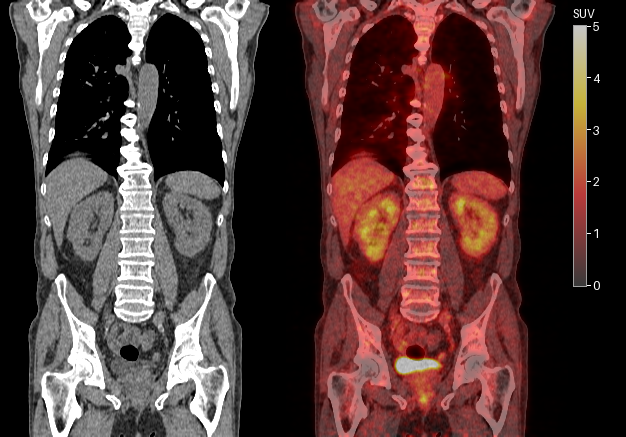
[18F]FDG PET/CT, coronal view; CT on the left, PET fused with CT on the right.
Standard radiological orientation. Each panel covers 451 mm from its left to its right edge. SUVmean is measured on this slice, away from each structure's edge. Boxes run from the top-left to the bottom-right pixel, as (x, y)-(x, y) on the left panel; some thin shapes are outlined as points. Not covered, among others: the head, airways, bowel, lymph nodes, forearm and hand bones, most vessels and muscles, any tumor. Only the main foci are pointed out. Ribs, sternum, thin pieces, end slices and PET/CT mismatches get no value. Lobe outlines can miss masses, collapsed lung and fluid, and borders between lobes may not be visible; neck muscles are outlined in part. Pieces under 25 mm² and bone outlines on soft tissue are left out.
The plane lies in the back part of the trunk.
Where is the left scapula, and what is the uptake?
Outline (206, 6) (223, 8) (228, 16) (231, 19) (235, 19) (237, 23) (235, 49) (237, 97) (233, 108) (230, 108) (231, 60) (218, 24) (201, 18) (201, 11); SUVmean 1.0.
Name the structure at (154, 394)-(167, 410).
Left inferior pubic (ischiopubic) ramus and ischium, SUVmean 1.1.
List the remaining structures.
Right humerus: (26, 0)-(50, 23); SUVmean 0.4
Aorta: (137, 64)-(157, 130); SUVmean 1.8, similar to the liver
Left humerus: (224, 0)-(248, 20); SUVmean 0.6
Right upper lobe: (56, 17)-(130, 113); SUVmean 0.6, well below the liver
Sacrum: (114, 308)-(152, 322); SUVmean 1.3
Right clavicle: (74, 0)-(89, 10); SUVmean 0.7
Left kidney: (163, 191)-(211, 256); SUVmean 2.6, above the liver
Left iliac vein: (154, 311)-(164, 322)
Spleen: (165, 171)-(219, 198); SUVmean 1.8, similar to the liver
Right gluteus medius: (34, 289)-(58, 374); SUVmean 0.9
Liver: (46, 158)-(106, 247); SUVmean 2.0
Left lower lobe: (148, 81)-(223, 185); SUVmean 0.3, well below the liver
Right scapula: outline (66, 6) (69, 6) (69, 7) (71, 9) (72, 11) (72, 18) (70, 18) (69, 20) (62, 20) (61, 22) (58, 22) (55, 24) (55, 27) (51, 34) (51, 37) (49, 39) (49, 42) (47, 45) (47, 48) (46, 48) (44, 52) (42, 53) (42, 55) (41, 56) (41, 61) (40, 62) (40, 67) (39, 68) (39, 78) (40, 79) (40, 82) (41, 83) (41, 95) (40, 96) (40, 100) (39, 101) (39, 104) (38, 104) (35, 98) (35, 96) (36, 95) (36, 88) (37, 87) (37, 84) (38, 83) (38, 69) (40, 67) (40, 53) (39, 52) (39, 47) (38, 46) (38, 32) (37, 31) (37, 24) (38, 23) (41, 23) (42, 21) (44, 21) (45, 19) (48, 19) (51, 14) (51, 11) (53, 11) (54, 9) (56, 9) (56, 10) (58, 11) (59, 9) (61, 8) (65, 8); SUVmean 1.1
Right ilium and acetabulum: outline (59, 274) (62, 274) (65, 281) (65, 299) (68, 307) (78, 319) (90, 326) (94, 332) (94, 350) (102, 371) (104, 387) (87, 382) (91, 369) (84, 361) (72, 363) (69, 359) (73, 338) (71, 326) (54, 282); SUVmean 1.3
Vertebrae (parts of 14 levels): (112, 0)-(156, 16) and (128, 19)-(147, 31) and (129, 32)-(143, 46) and (129, 45)-(141, 52) and (133, 56)-(139, 59) and (125, 101)-(132, 106) and (121, 114)-(134, 119) and (121, 120)-(134, 127) and (121, 129)-(134, 134) and (125, 133)-(136, 140) and (120, 144)-(136, 151) and (117, 152)-(150, 172) and (119, 169)-(150, 188) and (119, 189)-(153, 209) and (120, 214)-(153, 232) and (119, 238)-(153, 256) and (117, 261)-(153, 280) and (115, 285)-(153, 305); SUVmean 1.8
Right kidney: (67, 191)-(113, 260); SUVmean 2.6, above the liver
Left upper lobe: (146, 13)-(213, 100); SUVmean 0.4, well below the liver
Right iliopsoas: (66, 285)-(94, 323); SUVmean 0.9
Left femur: (179, 354)-(228, 436); SUVmean 0.9
Urinary bladder: (139, 362)-(155, 368) and (111, 360)-(115, 370); peak above SUV 5, the top of the scale
Left psoas: (153, 214)-(175, 305); SUVmean 0.9
Left gluteus minimus: (199, 313)-(216, 361); SUVmean 1.0
Left ilium and acetabulum: outline (206, 274) (211, 274) (214, 278) (214, 284) (202, 313) (198, 330) (198, 344) (202, 357) (200, 359) (184, 359) (180, 364) (180, 368) (188, 375) (186, 380) (173, 383) (168, 389) (168, 366) (170, 365) (176, 342) (174, 332) (177, 326) (186, 323) (201, 307) (205, 297) (204, 278); SUVmean 1.3
Right femur: (42, 358)-(91, 436); SUVmean 0.9
Right psoas: (93, 214)-(119, 307); SUVmean 1.0
Left ribs: (161, 2)-(178, 12) and (150, 15)-(155, 20) and (190, 23)-(200, 29) and (201, 36)-(207, 42) and (205, 49)-(210, 57) and (207, 66)-(213, 74) and (212, 84)-(218, 93) and (214, 101)-(219, 113) and (217, 126)-(221, 138) and (222, 150)-(226, 162) and (223, 180)-(227, 192) and (217, 214)-(222, 224)
Left iliopsoas: (174, 287)-(204, 323); SUVmean 0.9
Left gluteus medius: (211, 287)-(230, 359); SUVmean 1.0
Right ribs: (102, 0)-(111, 8) and (120, 11)-(126, 18) and (76, 24)-(86, 31) and (65, 39)-(71, 46) and (60, 54)-(65, 63) and (57, 71)-(62, 80) and (53, 88)-(59, 97) and (50, 105)-(56, 117) and (48, 129)-(53, 142) and (43, 154)-(47, 164) and (41, 184)-(45, 194) and (45, 216)-(49, 226)
Right gluteus minimus: (49, 309)-(71, 368); SUVmean 1.0
Left clavicle: (187, 0)-(203, 8); SUVmean 1.2
Right inferior pubic (ischiopubic) ramus and ischium: (107, 394)-(120, 408)
Right lower lobe: (46, 77)-(127, 177); SUVmean 0.8, below the liver
On PET there is increased uptake at (109, 358)-(152, 372), in or next to the urinary bladder (peak above SUV 5, the top of the scale).